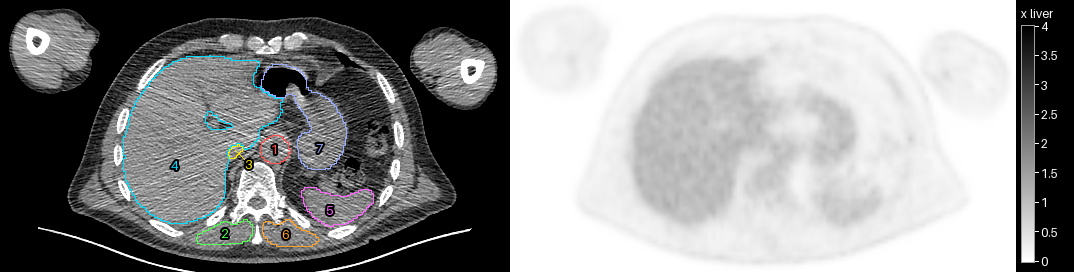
FDG PET/CT, axial slice; left: CT; right: PET, darker meaning more uptake.
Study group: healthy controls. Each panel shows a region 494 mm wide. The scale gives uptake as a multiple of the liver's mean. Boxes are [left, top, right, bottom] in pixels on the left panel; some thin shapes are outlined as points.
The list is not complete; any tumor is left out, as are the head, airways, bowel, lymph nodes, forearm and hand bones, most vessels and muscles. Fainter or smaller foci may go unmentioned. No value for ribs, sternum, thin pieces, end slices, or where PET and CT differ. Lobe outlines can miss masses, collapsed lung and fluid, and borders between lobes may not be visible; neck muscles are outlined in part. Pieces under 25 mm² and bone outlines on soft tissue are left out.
The slice passes through the abdomen.
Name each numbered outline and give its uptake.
1: aorta, mean uptake 0.9 times the liver's
2: right deep back muscles, mean uptake 0.3 times the liver's
3: inferior vena cava
4: liver, mean uptake on this slice 1.0 times the whole liver's mean
5: spleen, mean uptake 0.8 times the liver's
6: left deep back muscles, mean uptake 0.3 times the liver's
7: stomach, mean uptake 0.8 times the liver's
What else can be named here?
Left upper lobe: [338, 52, 354, 65]
Portal and splenic vein: [208, 116, 217, 128]
Left humerus: [460, 58, 483, 83]; mean uptake 0.1 times the liver's
Right humerus: [26, 27, 49, 54]; mean uptake 0.1 times the liver's
Sternum: [257, 44, 275, 53]
Vertebrae (parts of two levels): [230, 162, 282, 223] and [253, 225, 261, 243]; mean uptake 0.8 times the liver's
Right ribs: [137, 60, 162, 89] and [117, 110, 127, 133] and [114, 145, 121, 164] and [119, 181, 129, 200] and [207, 208, 224, 225] and [151, 221, 182, 236]
Left ribs: [377, 74, 393, 101] and [394, 124, 403, 146] and [391, 160, 398, 180] and [379, 187, 390, 206] and [279, 198, 284, 206] and [290, 209, 309, 226] and [328, 227, 353, 238]